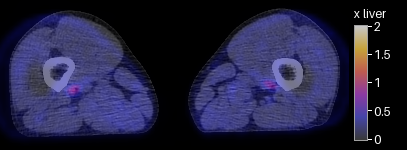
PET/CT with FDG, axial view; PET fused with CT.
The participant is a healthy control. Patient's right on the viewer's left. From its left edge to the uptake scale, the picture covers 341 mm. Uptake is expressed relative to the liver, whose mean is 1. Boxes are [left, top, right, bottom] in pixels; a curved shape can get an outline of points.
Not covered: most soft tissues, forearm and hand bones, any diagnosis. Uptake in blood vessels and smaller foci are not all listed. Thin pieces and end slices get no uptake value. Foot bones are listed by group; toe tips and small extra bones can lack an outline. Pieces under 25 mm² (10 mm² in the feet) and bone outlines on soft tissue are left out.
Thighs.
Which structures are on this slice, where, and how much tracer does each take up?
On this slice:
Left femur: [272, 58, 302, 91]; mean uptake 0.2 times the liver's
Right femur: [43, 57, 74, 91]; mean uptake 0.2 times the liver's